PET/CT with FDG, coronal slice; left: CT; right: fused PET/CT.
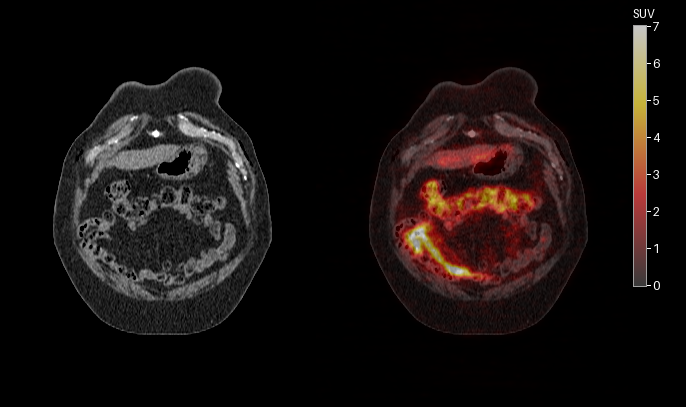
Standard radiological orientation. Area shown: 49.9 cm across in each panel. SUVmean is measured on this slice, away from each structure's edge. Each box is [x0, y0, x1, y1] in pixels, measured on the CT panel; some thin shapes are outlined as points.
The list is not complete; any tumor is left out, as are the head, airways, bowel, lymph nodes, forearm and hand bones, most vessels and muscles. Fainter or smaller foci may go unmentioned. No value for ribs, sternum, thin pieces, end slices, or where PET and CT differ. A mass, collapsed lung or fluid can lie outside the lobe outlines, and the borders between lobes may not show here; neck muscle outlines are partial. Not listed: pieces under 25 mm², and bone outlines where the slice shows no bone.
The plane lies in the front part of the trunk.
[{"structure": "liver", "location": "[105, 144, 179, 168]", "uptake": "SUVmean 1.8"}, {"structure": "stomach", "location": "[155, 144, 207, 179]", "uptake": "SUVmean 0.8"}]
Further areas of uptake in the abdomen or pelvis: [90, 225, 154, 275], [111, 182, 128, 213], [163, 189, 179, 205], [190, 189, 200, 209], [207, 195, 212, 200] and [183, 206, 189, 211]; highest among them: peak above SUV 7, the top of the scale.